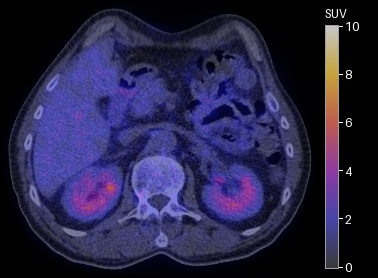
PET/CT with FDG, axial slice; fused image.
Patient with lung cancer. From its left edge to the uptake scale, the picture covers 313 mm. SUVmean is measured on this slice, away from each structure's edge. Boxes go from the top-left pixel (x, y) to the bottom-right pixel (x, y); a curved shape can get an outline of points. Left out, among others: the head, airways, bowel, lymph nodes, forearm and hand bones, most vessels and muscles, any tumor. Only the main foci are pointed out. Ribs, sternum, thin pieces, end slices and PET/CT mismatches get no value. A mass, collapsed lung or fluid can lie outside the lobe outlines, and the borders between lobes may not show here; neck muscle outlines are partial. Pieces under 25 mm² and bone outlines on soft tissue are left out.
Abdomen.
| Structure | Location | Uptake |
|---|---|---|
| left kidney | (202, 164) to (262, 219) | mean SUV 3.1 |
| right kidney | (62, 166) to (122, 220) | mean SUV 3.2 |
| liver | (32, 38) to (119, 197) | mean SUV 1.9 |
| pancreas | (131, 78) to (165, 116) | mean SUV 1.8 |
| spleen | (273, 171) to (281, 179) | - |
| stomach with its contents | (120, 63) to (158, 91) | mean SUV 1.3 |
| aorta | (152, 131) to (176, 151) | mean SUV 1.5 |
| IVC | (119, 126) to (141, 143) | mean SUV 1.2 |
| left paraspinal muscles | (169, 220) to (231, 253) | mean SUV 0.8 |
| right paraspinal muscles | (82, 223) to (155, 254) | mean SUV 0.9 |
| left psoas muscle | (185, 175) to (195, 205) | - |
| right psoas muscle | (122, 186) to (131, 208) | - |
| vertebrae (parts of two levels) | (120, 157) to (199, 220) and (156, 234) to (167, 245) | mean SUV 1.9 |
| right ribs | (46, 75) to (58, 90) and (34, 106) to (42, 117) and (25, 134) to (31, 148) and (29, 184) to (39, 203) and (63, 228) to (84, 236) | - |
| left ribs | (266, 94) to (278, 110) and (282, 117) to (288, 128) and (286, 144) to (292, 156) and (282, 187) to (290, 203) and (243, 228) to (259, 234) | - |
On PET there is increased uptake at (226, 200) to (241, 208) and (244, 179) to (251, 197), in or next to the left kidney (highest among them: SUV up to 4.7 here). Increased uptake in or close to the right kidney lies at (76, 197) to (103, 210) and (104, 182) to (115, 193); brightest of these: SUV up to 6.1 here.